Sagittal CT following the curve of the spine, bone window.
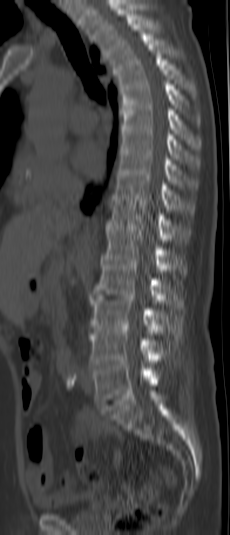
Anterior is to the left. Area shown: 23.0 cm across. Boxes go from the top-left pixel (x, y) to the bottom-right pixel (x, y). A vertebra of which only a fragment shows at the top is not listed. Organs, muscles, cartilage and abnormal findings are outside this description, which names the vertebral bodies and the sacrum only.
T2: (69, 0) to (89, 19) (cut by the top edge). T3 at (83, 15) to (106, 34). T4 at (97, 30) to (121, 51). T5 at (109, 45) to (135, 69). T6 at (119, 64) to (143, 89). T7 at (123, 85) to (150, 104). The T8 vertebra is at (123, 105) to (153, 129). T9 at (122, 133) to (153, 150). The T10 vertebra is at (120, 154) to (150, 174). T11: (115, 180) to (148, 200). T12: (110, 205) to (142, 229). L1: (107, 230) to (141, 259). The L2 vertebra is at (100, 265) to (135, 294). L3: (94, 300) to (129, 324). L4: (92, 330) to (127, 359). L5 at (94, 365) to (129, 399). Sacrum and coccyx: (102, 390) to (200, 519).